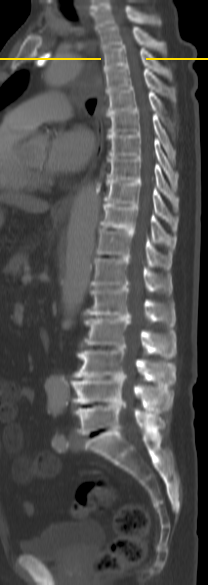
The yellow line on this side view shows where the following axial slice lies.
The slice is at T3.
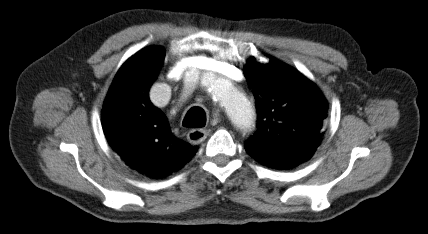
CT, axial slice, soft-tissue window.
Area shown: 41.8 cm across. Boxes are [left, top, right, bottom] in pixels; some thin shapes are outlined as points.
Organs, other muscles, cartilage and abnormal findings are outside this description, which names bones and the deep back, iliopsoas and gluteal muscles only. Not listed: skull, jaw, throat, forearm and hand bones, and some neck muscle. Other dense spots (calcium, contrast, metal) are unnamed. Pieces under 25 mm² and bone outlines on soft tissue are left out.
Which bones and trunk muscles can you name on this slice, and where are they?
On this slice:
- T3 vertebra: [207, 130, 235, 155] and [202, 160, 241, 181]
- Left 1st rib: [251, 43, 256, 55]
- Left 2nd rib: [294, 62, 312, 78]
- Left 3rd rib: [331, 99, 340, 135]
- Left 4th rib: outline 316,162 318,162 316,166 309,172 289,181 261,176 261,169 274,173 296,173
- Right 2nd rib: [117, 40, 147, 67]
- Right 3rd rib: [93, 111, 107, 152]
- Right 4th rib: [133, 177, 178, 189]
- Sternum: [177, 32, 238, 74]
- Left scapula: outline 355,147 365,147 368,153 358,157 349,172 330,188 326,207 314,209 311,198 304,194 281,198 295,184 322,184 337,178 347,168
- Right scapula: outline 61,143 72,143 77,147 80,167 95,182 105,188 134,193 143,203 127,202 117,208 106,205 103,193 85,179 73,155 60,148
- Left deep back muscles: [227, 171, 258, 193]
- Right deep back muscles: [182, 173, 216, 196]